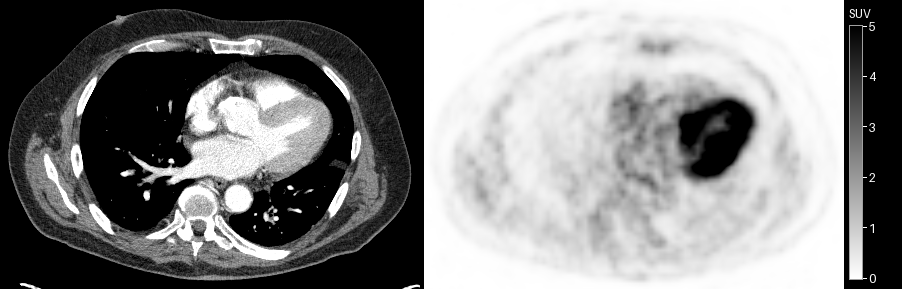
18F-FDG PET/CT, axial view; CT on the left, PET in inverted gray scale on the right.
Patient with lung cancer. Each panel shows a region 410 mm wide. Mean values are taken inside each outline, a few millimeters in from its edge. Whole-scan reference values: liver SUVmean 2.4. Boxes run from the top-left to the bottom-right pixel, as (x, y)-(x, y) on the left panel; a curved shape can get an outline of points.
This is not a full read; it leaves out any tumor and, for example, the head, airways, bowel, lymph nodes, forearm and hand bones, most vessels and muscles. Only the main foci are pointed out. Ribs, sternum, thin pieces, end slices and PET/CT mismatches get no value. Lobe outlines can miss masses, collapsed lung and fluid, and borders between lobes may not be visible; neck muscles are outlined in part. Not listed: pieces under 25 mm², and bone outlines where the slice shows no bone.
Thoracic level.
| Structure | Location | Uptake |
|---|---|---|
| lower lobe of the left lung | (229, 166)-(342, 243) | mean SUV 0.7, well below the liver |
| lower lobe of the right lung | (80, 93)-(191, 231) | mean SUV 0.6, well below the liver |
| middle lobe of the right lung | (92, 52)-(239, 137) | mean SUV 0.4, well below the liver |
| upper lobe of the left lung | outline (274, 55) (307, 59) (344, 96) (353, 126) (350, 157) (342, 168) (326, 165) (303, 169) (312, 166) (325, 151) (334, 132) (333, 112) (323, 96) (304, 82) (251, 65) (246, 60) | mean SUV 0.4, well below the liver |
| heart muscle | outline (302, 96) (312, 96) (327, 104) (332, 112) (332, 129) (318, 154) (307, 165) (291, 174) (271, 174) (266, 171) (265, 164) (278, 166) (288, 163) (316, 140) (322, 129) (323, 115) (316, 106) (300, 105) (275, 122) (262, 123) (257, 117) (257, 109) | above the display maximum of SUV 5 |
| left atrium | (194, 135)-(262, 177) | mean SUV 1.9, below the liver |
| right atrium | (185, 79)-(221, 131) | mean SUV 2.3, similar to the liver |
| left ventricle | (243, 106)-(322, 165) | above the display maximum of SUV 5 |
| right ventricle | (237, 76)-(307, 108) | mean SUV 1.6, below the liver |
| aorta | (225, 184)-(251, 212) and (220, 101)-(245, 129) | mean SUV 1.5, below the liver |
| left paraspinal muscles | (200, 244)-(247, 265) | mean SUV 0.8 |
| right paraspinal muscles | (148, 241)-(191, 260) | mean SUV 1.0 |
| right scapula | outline (46, 155) (56, 170) (60, 186) (77, 212) (67, 206) (57, 185) (48, 176) (44, 163) | - |
| sternum | (210, 38)-(251, 53) | - |
| vertebrae (parts of two levels) | (180, 187)-(210, 208) and (203, 218)-(231, 248) and (177, 223)-(191, 235) and (179, 233)-(190, 239) and (192, 241)-(201, 254) | - |
| right ribs | (129, 41)-(156, 51) and (77, 78)-(96, 114) and (71, 146)-(82, 177) and (89, 204)-(111, 232) and outline (177, 212) (182, 218) (180, 226) (163, 238) (148, 237) (169, 225) (174, 220) | - |
| left ribs | (323, 67)-(348, 98) and (351, 132)-(359, 158) and (329, 184)-(347, 215) and outline (219, 215) (231, 230) (248, 243) (266, 250) (284, 250) (287, 254) (278, 259) (265, 259) (242, 251) (216, 226) | - |